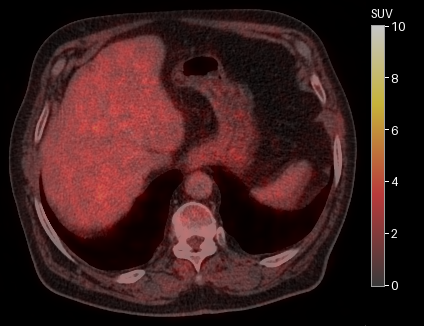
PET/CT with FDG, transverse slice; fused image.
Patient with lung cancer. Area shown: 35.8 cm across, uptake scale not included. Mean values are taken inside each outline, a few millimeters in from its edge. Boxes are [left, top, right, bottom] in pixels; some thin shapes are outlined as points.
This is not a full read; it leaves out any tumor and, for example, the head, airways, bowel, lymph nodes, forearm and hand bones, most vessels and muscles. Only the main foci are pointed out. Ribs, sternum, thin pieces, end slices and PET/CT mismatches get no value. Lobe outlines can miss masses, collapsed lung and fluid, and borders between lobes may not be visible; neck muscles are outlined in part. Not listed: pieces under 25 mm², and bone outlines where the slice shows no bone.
Level of the lung bases and upper abdomen.
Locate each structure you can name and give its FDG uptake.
Liver, [40, 35, 184, 204], SUVmean 2.6. Left lower lobe [214, 173, 329, 252]: SUVmean 0.3. The right lower lobe is at outline 170,173 179,173 181,180 170,192 161,240 149,259 138,265 127,268 91,265 69,248 49,222 43,208 42,195 48,211 66,232 77,238 101,238 124,224 145,193, SUVmean 0.4. Stomach [171, 53, 256, 174]: SUVmean 1.5. The aorta is at [185, 172, 212, 197], SUVmean 1.8. Inferior vena cava at [139, 155, 162, 175]. Left deep back muscles, [203, 256, 258, 288], SUVmean 1.1. Right deep back muscles, [137, 261, 192, 299], SUVmean 1.1. The vertebrae (parts of two levels) are at [173, 203, 215, 249] and outline 211,247 215,251 202,258 198,271 189,259 174,254 174,250 198,253, SUVmean 2.1. The right ribs are at [36, 103, 48, 138] and outline 34,198 41,204 48,223 55,232 62,248 70,257 49,237 37,214 and [116, 270, 142, 282]. Left ribs at [311, 77, 324, 102] and [334, 135, 341, 180] and [217, 228, 223, 240] and [260, 249, 298, 265].